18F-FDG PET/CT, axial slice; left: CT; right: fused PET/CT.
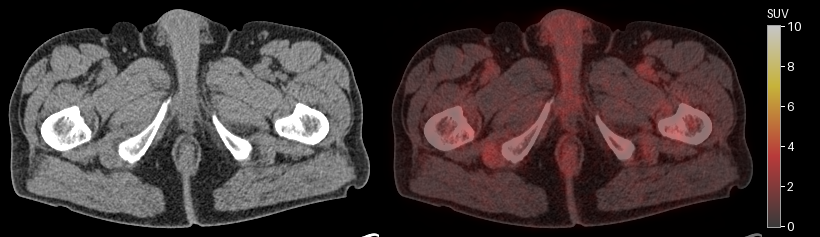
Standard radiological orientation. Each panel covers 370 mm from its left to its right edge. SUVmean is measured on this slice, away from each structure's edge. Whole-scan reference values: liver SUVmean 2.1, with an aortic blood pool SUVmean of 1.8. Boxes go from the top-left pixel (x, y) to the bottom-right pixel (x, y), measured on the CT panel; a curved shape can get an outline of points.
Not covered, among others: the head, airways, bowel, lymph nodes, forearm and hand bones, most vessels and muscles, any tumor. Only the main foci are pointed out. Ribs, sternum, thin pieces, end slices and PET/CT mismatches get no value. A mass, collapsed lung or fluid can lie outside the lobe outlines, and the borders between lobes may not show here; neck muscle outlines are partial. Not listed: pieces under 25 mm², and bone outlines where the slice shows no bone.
Pelvic level.
The left gluteus maximus is at (217, 152) to (348, 210), mean SUV 0.7. The right gluteus maximus is at (34, 157) to (162, 213), mean SUV 0.8. The right iliopsoas muscle is at (78, 97) to (89, 111). Left ischiopubic ramus and ischium outline (212, 115) (232, 135) (248, 142) (251, 148) (248, 156) (237, 159) (232, 154) (221, 139): mean SUV 1.6. Right ischiopubic ramus and ischium, outline (167, 100) (170, 101) (162, 121) (146, 150) (136, 161) (123, 159) (118, 151) (121, 143) (148, 128), mean SUV 1.3. Left femur (276, 103) to (328, 144): mean SUV 1.6. Right femur (41, 106) to (91, 150): mean SUV 1.4.